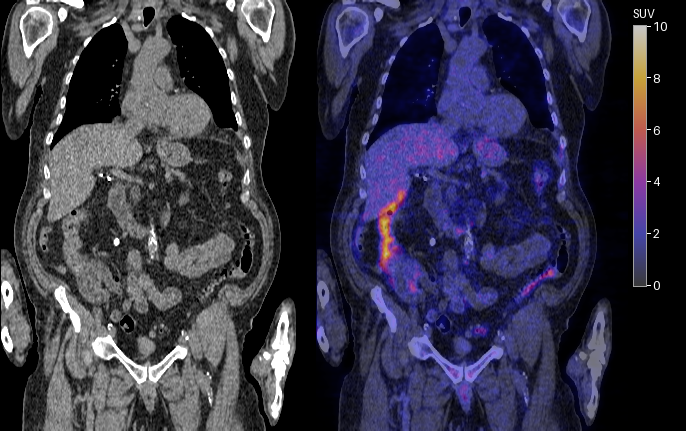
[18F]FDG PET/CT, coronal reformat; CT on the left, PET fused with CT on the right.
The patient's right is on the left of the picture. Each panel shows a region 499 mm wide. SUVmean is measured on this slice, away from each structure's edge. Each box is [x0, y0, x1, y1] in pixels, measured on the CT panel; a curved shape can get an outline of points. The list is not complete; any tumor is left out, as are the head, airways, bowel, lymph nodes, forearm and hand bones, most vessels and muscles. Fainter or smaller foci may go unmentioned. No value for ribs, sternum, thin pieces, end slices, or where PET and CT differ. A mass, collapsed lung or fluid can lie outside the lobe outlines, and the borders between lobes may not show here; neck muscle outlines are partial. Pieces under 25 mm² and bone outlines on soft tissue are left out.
The plane lies in the middle of the trunk.
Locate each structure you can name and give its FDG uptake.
| Structure | Location | Uptake |
|---|---|---|
| urinary bladder | [139, 341, 154, 355] | peak SUV 2.1 in this picture |
| liver | [47, 124, 142, 220] | SUVmean about 2.4 |
| right lower lobe | outline 65,111 100,112 105,116 109,116 111,121 82,123 74,126 65,132 51,147 54,135 63,121 | SUVmean about 0.4, well below the liver |
| right middle lobe | [65, 86, 119, 117] | SUVmean about 0.8, well below the liver |
| left upper lobe | [168, 17, 236, 128] | SUVmean about 0.6, well below the liver |
| right upper lobe | [69, 24, 126, 89] | SUVmean about 0.6, well below the liver |
| pancreas | outline 164,165 167,165 171,169 184,172 184,177 189,182 189,185 187,181 181,181 173,173 169,173 and [130, 187, 139, 200] | SUVmean about 1.2, below the liver |
| stomach | [157, 141, 191, 166] | SUVmean about 2.3, similar to the liver |
| left thyroid lobe | [155, 2, 161, 18] | - |
| right thyroid lobe | [134, 4, 142, 20] | - |
| myocardium | outline 177,92 194,92 203,97 208,105 210,121 205,130 198,136 176,136 171,134 159,119 158,112 166,116 171,125 180,131 193,131 202,125 204,109 199,101 191,96 185,96 176,102 171,102 168,97 | SUVmean about 1.4, below the liver |
| right atrium | [121, 90, 157, 126] | SUVmean about 1.6, below the liver |
| left ventricle | [158, 97, 203, 130] | SUVmean about 1.6, below the liver |
| aorta | [131, 37, 170, 108] and [147, 230, 156, 252] | SUVmean about 1.7, below the liver |
| left external iliac or femoral artery | [181, 330, 187, 338] | - |
| right external iliac or femoral artery | [107, 324, 111, 329] | - |
| left external iliac or femoral vein | [178, 335, 185, 344] | - |
| right external iliac or femoral vein | [108, 328, 115, 336] | - |
| inferior vena cava | [122, 122, 142, 140] | SUVmean about 1.8, below the liver |
| portal and splenic vein | [110, 167, 135, 179] and [165, 174, 170, 181] | SUVmean about 1.5, below the liver |
| pulmonary artery | [154, 66, 170, 89] | SUVmean about 1.6, below the liver |
| left iliopsoas | [190, 300, 227, 364] | SUVmean about 1.0 |
| right iliopsoas | [69, 298, 104, 342] and [65, 356, 85, 378] | SUVmean about 1.0 |
| left pubic bone | outline 177,345 185,350 184,357 174,359 156,381 151,381 148,372 149,365 160,362 | SUVmean about 2.3 |
| right acetabulum and pubic bone | outline 107,335 111,337 115,346 123,352 124,356 135,364 145,367 143,381 138,383 127,370 127,367 116,357 104,359 94,351 93,343 96,337 106,337 | SUVmean about 2.1 |
| right ilium | outline 60,285 64,287 65,299 70,310 78,317 79,331 75,331 75,326 69,313 63,310 62,305 55,297 54,292 | SUVmean about 2.0 |
| right clavicle | [60, 0, 82, 6] and [46, 0, 56, 1] | SUVmean about 1.1 |
| left humerus | [241, 0, 273, 42] | SUVmean about 1.3 |
| right humerus | [19, 6, 51, 57] | SUVmean about 1.3 |
| left scapula | [227, 0, 234, 10] | - |
| right scapula | [58, 7, 65, 20] and [27, 0, 39, 6] | SUVmean about 1.4 |
| right ribs | [102, 19, 115, 27] and [84, 37, 89, 46] and [73, 56, 78, 65] and [65, 73, 71, 83] and [61, 97, 64, 108] and [57, 114, 61, 125] and [46, 133, 51, 143] and [44, 165, 48, 177] and [44, 187, 49, 198] | - |
| left ribs | [182, 13, 194, 20] and [205, 28, 212, 36] and [218, 49, 225, 57] and [227, 69, 231, 80] and [230, 92, 234, 104] and [235, 112, 240, 125] and [244, 137, 248, 147] and [244, 171, 248, 183] | - |
There is increased uptake outside the named organs at [225, 270, 235, 276] and [212, 283, 218, 288] (brightest of these: peak SUV 5.5 in this picture). Uptake is also increased at [62, 189, 89, 271] (peak SUV 9.1 in this picture).